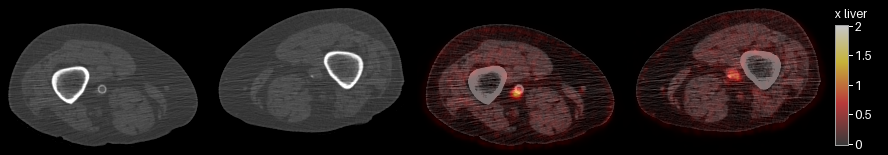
[18F]FDG PET/CT, axial slice (bone window); left: CT; right: fused PET/CT.
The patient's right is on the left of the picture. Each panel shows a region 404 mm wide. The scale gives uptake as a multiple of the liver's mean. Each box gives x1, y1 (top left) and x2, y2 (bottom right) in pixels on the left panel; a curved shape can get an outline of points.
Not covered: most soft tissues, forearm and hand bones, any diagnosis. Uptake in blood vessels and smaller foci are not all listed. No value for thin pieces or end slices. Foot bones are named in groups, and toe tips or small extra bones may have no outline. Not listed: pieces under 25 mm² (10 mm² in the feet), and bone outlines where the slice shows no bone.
Thighs.
[{"structure": "left femur", "location": "x1=323 y1=50 x2=363 y2=89", "uptake": "mean uptake 0.1 times the liver's"}, {"structure": "right femur", "location": "x1=51 y1=66 x2=89 y2=104", "uptake": "mean uptake 0.1 times the liver's"}]